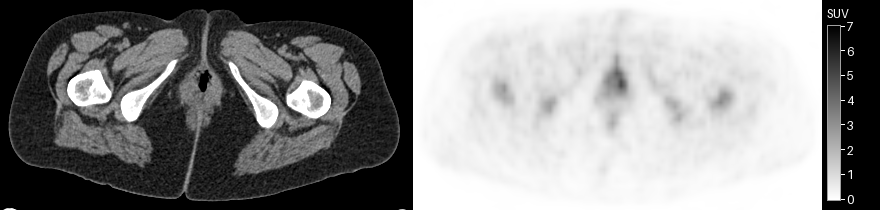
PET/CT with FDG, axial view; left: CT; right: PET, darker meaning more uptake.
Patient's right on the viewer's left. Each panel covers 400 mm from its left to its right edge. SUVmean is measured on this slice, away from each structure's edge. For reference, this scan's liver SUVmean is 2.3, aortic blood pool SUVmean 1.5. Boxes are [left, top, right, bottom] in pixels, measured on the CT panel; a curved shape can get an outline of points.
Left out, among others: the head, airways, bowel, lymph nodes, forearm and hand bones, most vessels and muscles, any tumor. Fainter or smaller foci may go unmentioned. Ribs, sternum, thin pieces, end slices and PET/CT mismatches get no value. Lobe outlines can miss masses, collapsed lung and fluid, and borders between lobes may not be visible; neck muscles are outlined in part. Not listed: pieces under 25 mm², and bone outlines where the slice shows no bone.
Pelvic level.
Left gluteus maximus [238, 126, 332, 173]: SUVmean 0.5. The right gluteus maximus is at [58, 112, 149, 162], SUVmean 0.5. Left inferior pubic (ischiopubic) ramus and ischium, outline 229,63 237,67 240,77 255,94 277,107 277,116 271,125 263,126 258,122 253,104 230,71, SUVmean 1.8. Right inferior pubic (ischiopubic) ramus and ischium outline 173,60 175,63 168,76 148,95 137,117 126,119 121,109 124,95 151,84: SUVmean 1.9. Left femur, [287, 80, 330, 118], SUVmean 1.7. Right femur, [67, 70, 110, 106], SUVmean 1.5.
There is increased uptake outside the named organs at [205, 77, 211, 88] (peak SUV 4.9 in this picture).